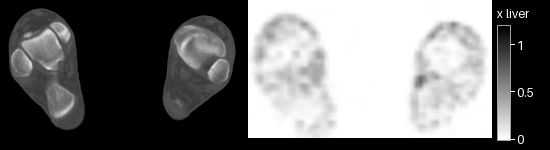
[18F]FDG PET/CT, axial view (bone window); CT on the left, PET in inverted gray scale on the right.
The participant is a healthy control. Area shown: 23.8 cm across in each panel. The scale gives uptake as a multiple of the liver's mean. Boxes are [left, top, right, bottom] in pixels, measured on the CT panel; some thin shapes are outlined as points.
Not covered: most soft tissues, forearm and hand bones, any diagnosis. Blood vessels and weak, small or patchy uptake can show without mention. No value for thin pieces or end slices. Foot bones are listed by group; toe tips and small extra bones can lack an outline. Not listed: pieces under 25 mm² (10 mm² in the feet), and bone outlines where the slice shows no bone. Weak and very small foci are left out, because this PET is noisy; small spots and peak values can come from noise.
Ankle or foot level.
| Structure | Location | Uptake |
|---|---|---|
| left fibula | [207, 58, 229, 82] | mean uptake 0.2 times the liver's |
| right fibula | [11, 48, 33, 76] | mean uptake 0.1 times the liver's |
| left tibia | [174, 25, 225, 71] | mean uptake 0.2 times the liver's |
| right tibia | [49, 21, 69, 44] and [22, 32, 35, 37] | mean uptake 0.3 times the liver's |
| left tarsal bones | [187, 45, 213, 61] and [175, 101, 181, 106] | - |
| right tarsal bones | [20, 26, 64, 75] and [47, 80, 74, 119] | mean uptake 0.1 times the liver's |